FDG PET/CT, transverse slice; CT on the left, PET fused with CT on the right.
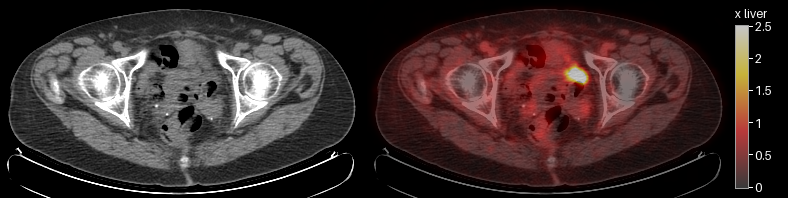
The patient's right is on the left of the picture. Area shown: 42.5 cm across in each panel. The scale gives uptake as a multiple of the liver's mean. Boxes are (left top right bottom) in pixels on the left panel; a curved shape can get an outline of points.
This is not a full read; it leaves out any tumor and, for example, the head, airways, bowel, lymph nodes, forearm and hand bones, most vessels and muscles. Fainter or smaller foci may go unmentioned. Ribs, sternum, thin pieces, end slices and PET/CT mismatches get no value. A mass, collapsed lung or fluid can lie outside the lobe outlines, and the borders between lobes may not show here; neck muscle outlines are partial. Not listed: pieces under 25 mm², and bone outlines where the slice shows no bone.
The slice passes through the pelvis.
Urinary bladder, (184 44 206 63), peak uptake 1.0 times the liver's mean. Left femoral artery: (241 43 249 49). The right femoral artery is at (113 42 121 50). Left femoral vein: (232 44 241 55). Right external iliac or femoral vein at (120 47 128 54). Left gluteus maximus outline 306,100 313,103 311,112 295,128 223,163 208,164 200,159 200,153 205,146 233,138 259,125 280,109: mean uptake 0.3 times the liver's. Right gluteus maximus outline 56,106 85,114 117,134 156,148 165,156 166,165 157,168 136,163 92,146 60,121 53,111: mean uptake 0.3 times the liver's. Right gluteus medius at (34 65 55 98). The left gluteus minimus is at (290 72 297 87). Left iliopsoas, (254 44 274 59), mean uptake 0.3 times the liver's. Right iliopsoas at (84 44 105 59). Left hip bone around the acetabulum outline 219,52 250,63 247,71 241,72 238,85 242,91 266,102 247,114 237,125 234,121 237,102 232,74 221,64: mean uptake 0.4 times the liver's. Right hip bone around the acetabulum, outline 141,51 145,52 144,61 131,74 127,126 117,116 100,108 96,102 113,96 122,83 122,76 114,71 111,62, mean uptake 0.4 times the liver's. The coccyx or lowest sacrum is at (181 157 187 165). Left femur (243 62 281 101): mean uptake 0.1 times the liver's. Right femur, (77 63 120 102), mean uptake 0.2 times the liver's.
There is increased uptake at (200 67 219 82) (peak above 2.5 times the liver's mean, the top of the scale).